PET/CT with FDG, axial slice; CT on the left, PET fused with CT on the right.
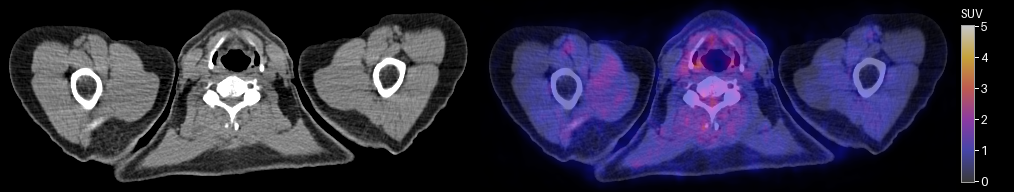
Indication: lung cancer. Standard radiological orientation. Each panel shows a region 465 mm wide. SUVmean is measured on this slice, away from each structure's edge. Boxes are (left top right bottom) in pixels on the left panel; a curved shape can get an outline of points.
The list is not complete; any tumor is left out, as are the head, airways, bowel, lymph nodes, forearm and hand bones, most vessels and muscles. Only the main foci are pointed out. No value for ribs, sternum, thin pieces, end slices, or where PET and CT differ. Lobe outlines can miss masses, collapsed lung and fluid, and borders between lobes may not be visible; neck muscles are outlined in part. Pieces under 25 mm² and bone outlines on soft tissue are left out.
The slice passes through the middle of the neck.
Structures:
Left paraspinal muscles (part): (242 117 259 136)
Right paraspinal muscles (part): (204 123 218 136)
Left humerus: (373 58 404 98); mean SUV 0.6
Right humerus: (71 68 102 110); mean SUV 0.7
Right scapula: (89 120 101 129)
Cervical vertebrae (parts of two levels): (217 77 259 107) and (205 91 216 97) and (248 91 255 94) and (204 95 221 105) and (220 103 241 117); mean SUV 1.6